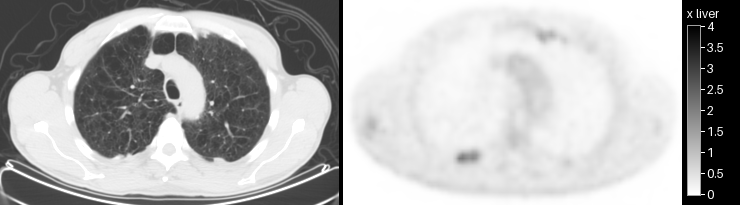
[18F]FDG PET/CT, axial view (lung window); left: CT; right: PET, darker meaning more uptake.
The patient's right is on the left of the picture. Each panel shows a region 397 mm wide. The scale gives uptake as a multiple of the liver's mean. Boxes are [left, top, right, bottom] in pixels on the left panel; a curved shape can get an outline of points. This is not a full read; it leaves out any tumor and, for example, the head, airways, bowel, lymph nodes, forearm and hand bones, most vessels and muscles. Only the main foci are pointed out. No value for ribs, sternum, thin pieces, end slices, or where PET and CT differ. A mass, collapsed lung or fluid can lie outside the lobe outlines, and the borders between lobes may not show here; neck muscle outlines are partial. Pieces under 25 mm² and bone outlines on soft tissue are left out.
Chest.
Structures:
Left upper lobe: [176, 33, 270, 161]; mean uptake 0.2 times the liver's
Right upper lobe: [74, 25, 176, 158]; mean uptake 0.2 times the liver's
Aorta: [181, 74, 201, 113]
Left deep back muscles: [171, 162, 198, 181]; mean uptake 0.5 times the liver's
Right deep back muscles: [136, 161, 163, 179]; mean uptake 0.5 times the liver's
Left scapula: outline 298,119 303,120 303,128 292,135 286,147 269,163 262,164 258,168 253,182 240,183 241,180 249,177 265,159 271,158 285,146 291,135 293,124
Right scapula: outline 41,121 47,124 48,134 64,155 78,161 89,172 102,174 102,176 85,178 84,169 76,161 60,154 51,139 45,133 35,129 34,125
Sternum: [156, 16, 190, 30]
Vertebrae (parts of two levels): [167, 119, 176, 123] and [151, 122, 186, 169]
Right ribs: [103, 29, 118, 42] and [68, 70, 79, 89] and [66, 107, 72, 124] and [75, 140, 92, 159]
Left ribs: [228, 32, 244, 46] and [267, 71, 276, 90] and [269, 111, 278, 129] and [248, 141, 266, 161]
Focal uptake in the chest, right of the midline, next to the right upper lobe, at [114, 153, 134, 161]: peak uptake 2.1 times the liver's mean.